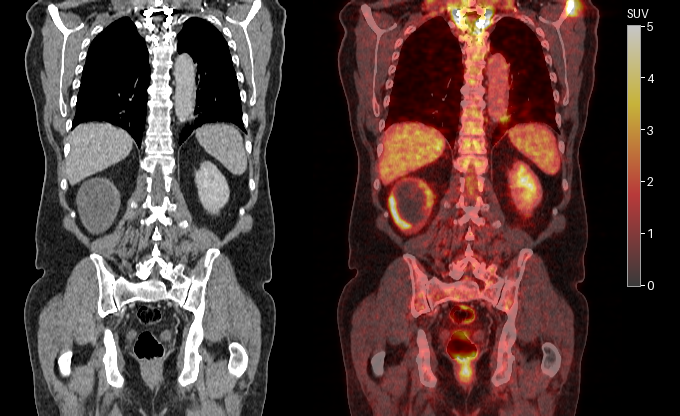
18F-FDG PET/CT, coronal reformat; left: CT; right: fused PET/CT.
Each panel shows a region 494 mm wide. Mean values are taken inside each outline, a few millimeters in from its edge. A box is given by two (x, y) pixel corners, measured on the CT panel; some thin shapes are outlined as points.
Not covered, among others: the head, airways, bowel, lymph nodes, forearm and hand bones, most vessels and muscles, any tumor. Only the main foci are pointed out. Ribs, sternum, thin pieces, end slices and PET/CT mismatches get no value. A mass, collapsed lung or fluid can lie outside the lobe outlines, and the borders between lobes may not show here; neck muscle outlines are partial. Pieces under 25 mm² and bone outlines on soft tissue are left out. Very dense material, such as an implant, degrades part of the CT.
The plane lies in the back part of the trunk.
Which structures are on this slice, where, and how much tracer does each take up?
Left kidney (194, 161)-(228, 214): SUVmean about 2.9. The liver is at (65, 124)-(132, 185) and (81, 214)-(100, 228), SUVmean about 2.6 away from the focus. The left lower lobe is at (178, 43)-(244, 141), SUVmean about 0.7. The right lower lobe is at (72, 56)-(149, 145), SUVmean about 0.7. The left upper lobe is at (178, 17)-(230, 59), SUVmean about 0.6. The right upper lobe is at (81, 17)-(147, 81), SUVmean about 0.6. The spleen is at (195, 124)-(246, 173), SUVmean about 2.4. The aorta is at (174, 54)-(193, 123), SUVmean about 1.7. Left deep back muscles, (162, 227)-(188, 254) and (164, 0)-(179, 6), SUVmean about 0.9. Right deep back muscles, (121, 223)-(149, 265) and (131, 0)-(151, 6), SUVmean about 1.0. The left gluteus maximus is at (249, 309)-(257, 351) and (227, 394)-(238, 415), SUVmean about 0.6. The right gluteus maximus is at (40, 298)-(58, 359) and (54, 380)-(76, 415), SUVmean about 0.6. The left gluteus medius is at (208, 255)-(251, 342), SUVmean about 0.6. The right gluteus medius is at (54, 257)-(95, 340), SUVmean about 0.6. The left gluteus minimus is at (209, 328)-(216, 334). The left psoas is at (175, 187)-(183, 207). The left iliacus is at (195, 270)-(200, 274). Right psoas at (138, 189)-(140, 194). Left ilium and ischium outline (211, 247) (215, 247) (219, 252) (213, 262) (203, 292) (203, 312) (200, 320) (202, 338) (197, 347) (200, 359) (197, 365) (196, 379) (186, 385) (180, 385) (178, 377) (184, 366) (185, 345) (194, 321) (194, 313) (183, 305) (188, 297) (192, 281) (195, 279) (199, 281) (206, 273) (205, 260): SUVmean about 1.3. Right ilium, (89, 253)-(116, 318), SUVmean about 1.6. Right hip bone (103, 328)-(123, 387): SUVmean about 1.3. Sacrum (113, 277)-(190, 308) and (162, 266)-(184, 276): SUVmean about 1.7. Left femur (228, 343)-(247, 378): SUVmean about 0.4. Right femur at (59, 352)-(70, 374). Left scapula: outline (255, 0) (259, 0) (259, 8) (257, 9) (254, 16) (253, 16) (251, 20) (250, 20) (248, 22) (246, 26) (246, 35) (248, 37) (248, 40) (249, 41) (249, 44) (250, 45) (250, 50) (251, 51) (251, 59) (252, 60) (252, 78) (253, 79) (253, 83) (254, 84) (254, 102) (253, 104) (250, 104) (250, 97) (252, 96) (252, 94) (253, 93) (253, 84) (252, 83) (252, 64) (251, 63) (251, 60) (250, 59) (250, 51) (249, 50) (249, 45) (247, 42) (247, 39) (245, 36) (245, 34) (244, 33) (244, 30) (242, 29) (242, 26) (240, 25) (239, 23) (233, 23) (232, 21) (228, 21) (227, 20) (227, 17) (229, 17) (231, 21) (235, 21) (236, 22) (240, 22) (241, 21) (243, 21) (245, 17) (247, 16) (252, 6) (252, 4) (253, 2) (255, 1). Right scapula, outline (49, 4) (53, 4) (56, 7) (61, 23) (69, 30) (73, 30) (82, 24) (79, 29) (70, 32) (64, 43) (60, 91) (65, 105) (65, 115) (62, 115) (59, 104) (64, 37) (48, 10), SUVmean about 1.0. Vertebrae (parts of 17 levels), (155, 0)-(161, 6) and (134, 7)-(136, 12) and (172, 15)-(178, 23) and (142, 22)-(158, 29) and (163, 24)-(167, 25) and (150, 36)-(172, 50) and (152, 51)-(171, 65) and (152, 64)-(170, 78) and (148, 77)-(169, 89) and (148, 90)-(170, 104) and (148, 105)-(170, 119) and (147, 120)-(171, 134) and (145, 137)-(172, 153) and (144, 156)-(173, 173) and (164, 176)-(170, 190) and (147, 178)-(150, 190) and (142, 195)-(175, 224) and (131, 202)-(136, 207) and (167, 217)-(171, 224) and (141, 219)-(144, 224) and (178, 221)-(186, 228) and (152, 227)-(160, 239) and (152, 244)-(159, 258) and (156, 257)-(165, 269) and (150, 259)-(154, 267) and (143, 260)-(150, 271) and (136, 262)-(149, 278) and (158, 272)-(161, 274) and (148, 277)-(164, 282), SUVmean about 2.4. Right ribs: (136, 22)-(141, 27) and (91, 26)-(100, 35) and (145, 36)-(149, 40) and (82, 39)-(88, 48) and (79, 52)-(84, 61) and (75, 66)-(81, 74) and (72, 81)-(79, 89) and (70, 96)-(75, 108) and (66, 120)-(70, 132) and (64, 144)-(69, 156) and (141, 161)-(142, 166) and (60, 180)-(65, 188). Left ribs at (178, 15)-(186, 23) and (208, 17)-(220, 25) and (224, 28)-(230, 36) and (172, 32)-(174, 36) and (228, 41)-(235, 50) and (232, 56)-(238, 66) and (237, 73)-(243, 81) and (241, 92)-(245, 102) and (242, 114)-(247, 126) and (246, 141)-(250, 153) and (250, 180)-(254, 188) and (239, 208)-(243, 213).
Increased uptake in or close to the left kidney lies at (206, 176)-(219, 188); peak SUV 4.9 in this picture.
A focus of increased uptake lies in the lower neck or upper chest, left of the midline, next to the spine and the left deep back muscles, at (157, 6)-(179, 40); peak over SUV 5, where the scale ends. Focal uptake at the edge of the left scapula, at (253, 0)-(265, 14): peak over SUV 5, where the scale ends. There is a focus of increased uptake in the lower neck or upper chest, right of the midline, next to the right deep back muscles and the spine (peak over SUV 5, where the scale ends), at (136, 6)-(155, 27). Focal uptake over the liver, at (76, 197)-(95, 226): peak over SUV 5, where the scale ends. A focus of increased uptake lies in the lower neck, near the midline, next to the spine and the right deep back muscles, at (150, 0)-(153, 5); peak SUV 4.0 in this picture.
Further areas of uptake in the abdomen or pelvis: (149, 364)-(155, 374) and (143, 356)-(153, 361); brightest of these: peak over SUV 5, where the scale ends.